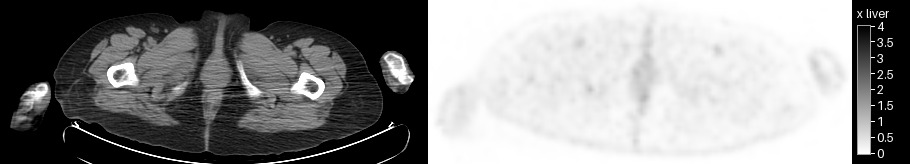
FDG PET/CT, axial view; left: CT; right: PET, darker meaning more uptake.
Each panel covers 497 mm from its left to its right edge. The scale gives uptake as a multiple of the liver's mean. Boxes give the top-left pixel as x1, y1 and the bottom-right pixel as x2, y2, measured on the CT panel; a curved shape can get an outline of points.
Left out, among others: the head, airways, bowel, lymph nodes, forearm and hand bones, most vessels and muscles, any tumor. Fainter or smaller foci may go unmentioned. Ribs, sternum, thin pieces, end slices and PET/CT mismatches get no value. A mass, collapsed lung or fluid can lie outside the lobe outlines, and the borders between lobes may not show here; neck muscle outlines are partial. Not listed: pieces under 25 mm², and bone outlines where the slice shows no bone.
The slice passes through the pelvis.
Left gluteus maximus, x1=241 y1=103 x2=324 y2=131, mean uptake 0.2 times the liver's. The right gluteus maximus is at x1=97 y1=91 x2=173 y2=124, mean uptake 0.2 times the liver's. The left inferior pubic (ischiopubic) ramus and ischium are at outline 238,63 247,80 260,92 258,95 249,95 243,83. Right ischium at x1=174 y1=84 x2=184 y2=93. Left femur x1=292 y1=72 x2=324 y2=98: mean uptake 0.3 times the liver's. Right femur, x1=107 y1=62 x2=137 y2=86, mean uptake 0.3 times the liver's.